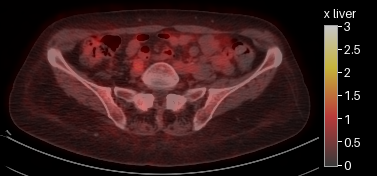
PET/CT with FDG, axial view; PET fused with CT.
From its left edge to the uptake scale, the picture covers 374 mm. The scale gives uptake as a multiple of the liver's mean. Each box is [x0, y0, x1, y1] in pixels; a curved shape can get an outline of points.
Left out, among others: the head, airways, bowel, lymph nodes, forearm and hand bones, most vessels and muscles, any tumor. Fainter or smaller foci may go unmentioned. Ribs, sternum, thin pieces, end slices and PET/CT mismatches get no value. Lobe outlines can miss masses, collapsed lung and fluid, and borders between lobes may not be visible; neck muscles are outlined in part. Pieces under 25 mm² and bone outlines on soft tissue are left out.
Lower abdomen, at the iliac crests.
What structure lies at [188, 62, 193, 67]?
Left iliac artery.
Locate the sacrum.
At [114, 88, 151, 104] and [171, 88, 205, 103].
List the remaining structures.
Right deep back muscles: [128, 110, 156, 134]; mean uptake 0.4 times the liver's
Left iliac vein: [172, 61, 190, 74]
Left iliacus: [212, 77, 244, 87]
Right ilium: outline 50,48 59,51 66,64 80,77 110,89 113,102 125,118 123,128 117,126 108,116 102,102 90,89 51,64 47,56; mean uptake 0.6 times the liver's
Vertebra: [142, 63, 178, 88] and [167, 99, 175, 109] and [143, 101, 151, 109]; mean uptake 0.6 times the liver's
Right gluteus medius: outline 55,70 69,76 92,93 101,103 103,112 68,93 56,80 53,73; mean uptake 0.4 times the liver's
Left psoas: [192, 61, 213, 80]; mean uptake 0.4 times the liver's
Left ilium: outline 275,47 281,56 279,64 224,97 205,124 195,129 195,114 205,105 209,90 232,87 243,82 261,66 268,50; mean uptake 0.5 times the liver's
Right iliac artery: [133, 59, 141, 64]
Right iliac vein: [130, 65, 142, 76]
Left deep back muscles: [165, 113, 190, 135]; mean uptake 0.3 times the liver's
Right iliopsoas: [100, 72, 110, 77] and [80, 73, 87, 78]
Left gluteus medius: outline 269,70 273,73 272,78 260,93 225,113 216,113 229,96; mean uptake 0.3 times the liver's